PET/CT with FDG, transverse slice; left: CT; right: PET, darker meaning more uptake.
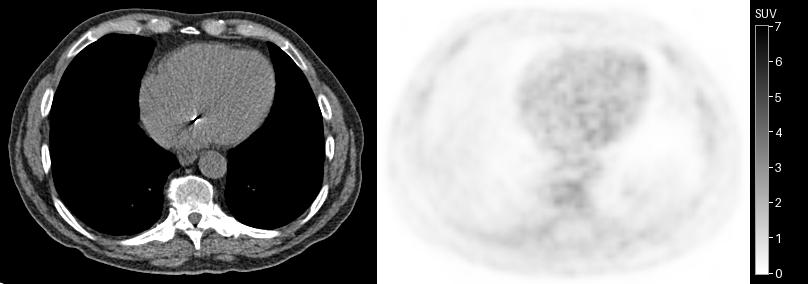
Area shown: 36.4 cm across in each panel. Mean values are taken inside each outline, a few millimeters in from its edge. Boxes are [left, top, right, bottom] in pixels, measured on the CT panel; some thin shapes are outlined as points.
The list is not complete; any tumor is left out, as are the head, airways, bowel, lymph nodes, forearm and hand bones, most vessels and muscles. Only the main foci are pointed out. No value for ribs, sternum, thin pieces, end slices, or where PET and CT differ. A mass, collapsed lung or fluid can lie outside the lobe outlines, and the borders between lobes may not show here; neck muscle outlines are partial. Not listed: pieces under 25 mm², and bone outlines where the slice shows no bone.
The slice passes through the chest.
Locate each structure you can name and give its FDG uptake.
| Structure | Location | Uptake |
|---|---|---|
| left lower lobe | [224, 93, 324, 228] | SUVmean about 0.3 |
| right lower lobe | [51, 125, 177, 235] | SUVmean about 0.4 |
| right middle lobe | [51, 35, 154, 144] | SUVmean about 0.3 |
| left upper lobe | [269, 42, 311, 118] | SUVmean about 0.3 |
| myocardium | outline 246,50 262,53 270,59 276,72 276,95 267,117 253,134 237,143 218,143 218,138 239,132 255,117 268,94 268,68 257,58 244,58 231,68 216,91 200,107 197,118 192,111 192,102 224,62 | SUVmean about 1.3 |
| left atrium | [177, 124, 216, 146] | SUVmean about 1.2 |
| right atrium | [137, 75, 190, 143] | SUVmean about 1.2 |
| left ventricle | [197, 58, 268, 138] | SUVmean about 1.5 |
| right ventricle | [158, 44, 242, 106] | SUVmean about 1.2 |
| aorta | [198, 152, 227, 178] | SUVmean about 1.3 |
| inferior vena cava | [160, 138, 173, 144] | - |
| left deep back muscles | [201, 233, 254, 257] | SUVmean about 0.9 |
| right deep back muscles | [141, 236, 191, 258] | SUVmean about 1.0 |
| vertebrae (parts of two levels) | [173, 176, 230, 235] and [184, 229, 202, 247] and [166, 229, 173, 240] | SUVmean about 1.9 |
| right ribs | [67, 31, 96, 55] and [41, 90, 53, 117] and [43, 145, 50, 174] and [55, 199, 93, 238] and outline 171,208 177,218 160,239 124,243 161,224 169,216 | - |
| left ribs | [283, 42, 307, 69] and [318, 96, 330, 118] and [326, 138, 333, 160] and [301, 187, 327, 223] and outline 215,205 226,216 246,227 276,234 270,237 255,237 238,232 236,235 230,226 214,213 | - |